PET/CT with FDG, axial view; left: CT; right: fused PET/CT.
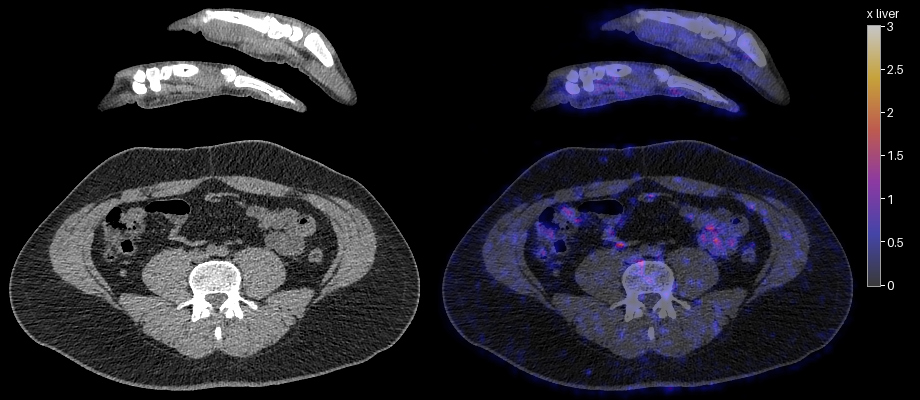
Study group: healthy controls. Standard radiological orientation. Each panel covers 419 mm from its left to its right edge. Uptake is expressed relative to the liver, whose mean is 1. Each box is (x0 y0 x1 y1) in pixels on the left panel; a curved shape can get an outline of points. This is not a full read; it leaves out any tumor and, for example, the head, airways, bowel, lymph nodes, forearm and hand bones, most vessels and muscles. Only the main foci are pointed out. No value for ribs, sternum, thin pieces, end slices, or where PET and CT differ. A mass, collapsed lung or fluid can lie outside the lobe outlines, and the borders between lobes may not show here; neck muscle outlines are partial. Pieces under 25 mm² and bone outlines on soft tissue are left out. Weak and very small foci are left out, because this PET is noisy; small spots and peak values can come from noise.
Abdominal level.
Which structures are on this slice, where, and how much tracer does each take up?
The left common iliac artery is at (218 246 227 255). Right common iliac artery at (205 244 217 254). The left deep back muscles are at (225 304 289 354), mean uptake 0.1 times the liver's. Right deep back muscles, (144 310 214 355), mean uptake 0.1 times the liver's. Left psoas (236 249 283 295): mean uptake 0.1 times the liver's. Right psoas (144 249 190 298): mean uptake 0.1 times the liver's. Vertebrae (parts of two levels) (178 261 257 320) and (202 310 207 315) and (227 310 232 317) and (216 329 220 337): mean uptake 0.4 times the liver's.